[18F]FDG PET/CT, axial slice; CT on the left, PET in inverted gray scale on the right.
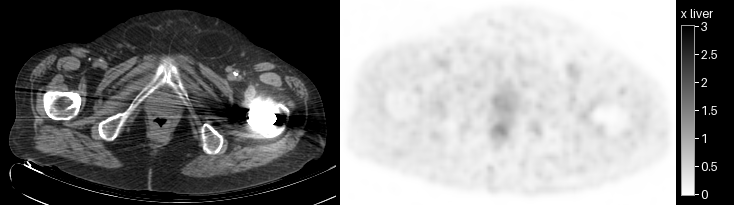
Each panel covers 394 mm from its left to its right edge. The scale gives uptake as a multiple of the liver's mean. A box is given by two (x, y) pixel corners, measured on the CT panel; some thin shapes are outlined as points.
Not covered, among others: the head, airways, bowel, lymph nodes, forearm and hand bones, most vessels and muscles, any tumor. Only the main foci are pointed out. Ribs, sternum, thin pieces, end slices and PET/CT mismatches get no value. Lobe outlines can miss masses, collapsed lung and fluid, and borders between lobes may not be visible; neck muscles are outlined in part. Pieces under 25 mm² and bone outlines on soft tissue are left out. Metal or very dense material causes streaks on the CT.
Pelvis.
On this slice:
Left gluteus maximus: (185, 144)-(289, 177); mean uptake 0.3 times the liver's
Right gluteus maximus: (37, 125)-(117, 166); mean uptake 0.3 times the liver's
Right iliopsoas: (78, 81)-(84, 91)
Left hip bone: (200, 124)-(223, 154); mean uptake 0.2 times the liver's
Left pubic bone: (167, 65)-(187, 103)
Right ischium and pubic bone: outline (161, 64) (166, 66) (165, 82) (130, 112) (112, 140) (101, 137) (99, 124) (123, 113) (149, 84); mean uptake 0.2 times the liver's
Left femur: (248, 104)-(288, 137); mean uptake 0.2 times the liver's
Right femur: (43, 91)-(80, 119); mean uptake 0.2 times the liver's